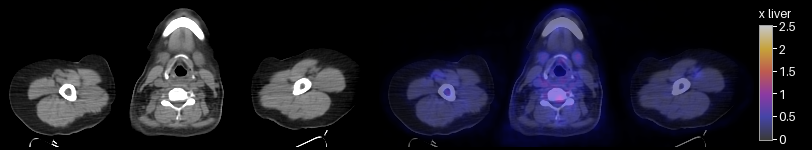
PET/CT with FDG, axial view; CT on the left, PET fused with CT on the right.
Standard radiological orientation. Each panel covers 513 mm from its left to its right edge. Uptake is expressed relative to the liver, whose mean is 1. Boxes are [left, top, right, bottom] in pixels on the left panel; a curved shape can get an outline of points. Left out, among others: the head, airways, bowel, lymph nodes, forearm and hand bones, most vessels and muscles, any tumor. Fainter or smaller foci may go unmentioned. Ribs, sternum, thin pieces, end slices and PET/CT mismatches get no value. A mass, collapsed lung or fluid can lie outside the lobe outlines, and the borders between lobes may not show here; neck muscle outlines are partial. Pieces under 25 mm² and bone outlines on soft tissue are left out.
Level of the middle cervical spine.
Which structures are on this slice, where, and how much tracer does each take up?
On this slice:
Left deep back muscles (part): [183, 107, 196, 120]
Right deep back muscles (part): [157, 109, 172, 121]
Left humerus: [293, 78, 311, 94]; mean uptake 0.3 times the liver's
Right humerus: [59, 84, 75, 100]; mean uptake 0.5 times the liver's
Cervical vertebrae (parts of two levels): [169, 89, 186, 99] and [188, 91, 193, 95] and [183, 100, 194, 106] and [162, 101, 172, 106]